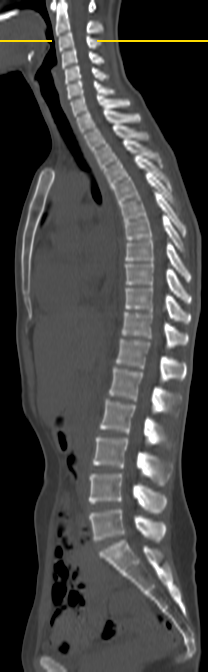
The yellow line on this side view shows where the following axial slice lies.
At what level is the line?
Level: C3.
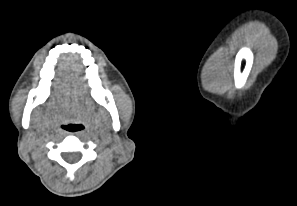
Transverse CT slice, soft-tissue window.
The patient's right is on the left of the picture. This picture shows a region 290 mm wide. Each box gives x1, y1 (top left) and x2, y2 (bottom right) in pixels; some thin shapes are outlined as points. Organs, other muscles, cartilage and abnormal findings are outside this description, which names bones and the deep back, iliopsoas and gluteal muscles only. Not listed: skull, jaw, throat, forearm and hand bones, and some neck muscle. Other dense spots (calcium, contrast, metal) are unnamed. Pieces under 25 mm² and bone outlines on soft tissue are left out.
| Structure | Location |
|---|---|
| C3 | x1=46 y1=136 x2=95 y2=178 |
| left humerus | x1=234 y1=46 x2=252 y2=87 |